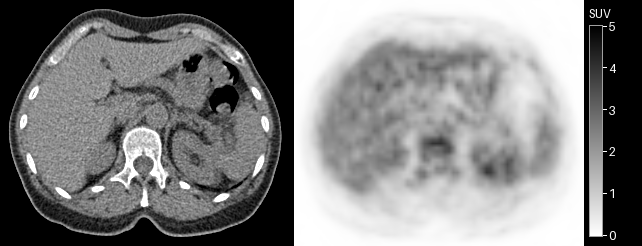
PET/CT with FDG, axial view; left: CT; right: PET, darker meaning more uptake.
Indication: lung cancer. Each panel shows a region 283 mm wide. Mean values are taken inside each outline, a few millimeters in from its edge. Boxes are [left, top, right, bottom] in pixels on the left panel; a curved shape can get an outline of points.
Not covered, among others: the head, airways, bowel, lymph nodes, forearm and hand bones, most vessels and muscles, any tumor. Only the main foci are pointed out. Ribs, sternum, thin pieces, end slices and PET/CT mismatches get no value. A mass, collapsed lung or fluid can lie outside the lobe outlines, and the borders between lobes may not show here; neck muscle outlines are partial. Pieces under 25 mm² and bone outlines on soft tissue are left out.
Abdominal level.
The left adrenal is at [174, 114, 188, 126]. The right adrenal is at [111, 120, 124, 127]. Left kidney [172, 131, 216, 183]: mean SUV 2.4, similar to the liver. Right kidney [88, 142, 114, 173]: mean SUV 2.5, similar to the liver. Liver [26, 33, 204, 190]: mean SUV 2.3. The pancreas is at outline 154,77 161,77 173,83 182,101 177,101 162,87 149,84 149,80 and [195, 117, 205, 122]. Spleen [211, 103, 262, 178]: mean SUV 1.9, below the liver. Stomach with its contents, [175, 51, 213, 110], mean SUV 2.0, similar to the liver. Aorta, [145, 103, 167, 127], mean SUV 1.7, below the liver. IVC, [114, 102, 136, 121], mean SUV 1.9, below the liver. Left paraspinal muscles [151, 184, 208, 218]: mean SUV 0.7. The right paraspinal muscles are at [79, 185, 139, 213], mean SUV 0.7. Vertebrae (parts of two levels) [111, 127, 168, 187] and [142, 190, 147, 206]: mean SUV 3.0. The right ribs are at [29, 87, 37, 98] and [20, 114, 27, 127] and [26, 153, 36, 172] and [55, 187, 68, 196] and [92, 187, 102, 192]. The left ribs are at [231, 53, 242, 61] and [252, 87, 259, 98] and [262, 116, 267, 130] and [254, 156, 264, 175] and [180, 182, 190, 187] and [215, 193, 228, 201].